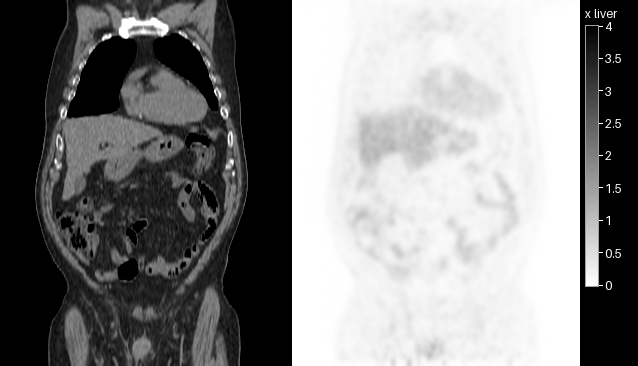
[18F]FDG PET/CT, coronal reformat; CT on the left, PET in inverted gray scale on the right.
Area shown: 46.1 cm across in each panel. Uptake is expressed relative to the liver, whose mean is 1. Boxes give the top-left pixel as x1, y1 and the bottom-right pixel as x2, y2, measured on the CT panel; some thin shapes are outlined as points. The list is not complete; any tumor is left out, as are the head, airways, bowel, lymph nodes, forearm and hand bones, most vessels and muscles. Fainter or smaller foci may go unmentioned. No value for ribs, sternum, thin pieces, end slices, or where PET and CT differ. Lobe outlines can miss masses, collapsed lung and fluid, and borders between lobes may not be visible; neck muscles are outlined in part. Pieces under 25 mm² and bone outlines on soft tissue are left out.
The plane lies in the front part of the trunk.
The gallbladder is at x1=75 y1=175 x2=85 y2=193, mean uptake 0.5 times the liver's. The liver is at x1=62 y1=116 x2=162 y2=199, mean uptake on this slice 0.9 times the whole liver's mean. The right middle lobe is at x1=68 y1=78 x2=120 y2=115, mean uptake 0.2 times the liver's. Left upper lobe outline 170,34 180,34 181,38 192,44 196,52 200,53 216,97 216,108 209,105 207,97 204,96 201,88 197,87 193,80 189,80 180,71 176,71 172,65 161,62 159,56 156,55 156,41 159,38 169,38: mean uptake 0.2 times the liver's. Right upper lobe x1=80 y1=38 x2=135 y2=80: mean uptake 0.2 times the liver's. Stomach, x1=144 y1=135 x2=184 y2=162 and x1=105 y1=150 x2=142 y2=177, mean uptake 0.6 times the liver's. Myocardium, x1=171 y1=88 x2=207 y2=121, mean uptake 0.5 times the liver's. Right atrium x1=120 y1=75 x2=139 y2=115: mean uptake 0.5 times the liver's. The left ventricle is at x1=181 y1=97 x2=202 y2=118, mean uptake 0.5 times the liver's. Right ventricle x1=139 y1=69 x2=184 y2=124: mean uptake 0.5 times the liver's. Sternum: x1=124 y1=16 x2=159 y2=37. Right ribs at x1=103 y1=34 x2=109 y2=40 and x1=89 y1=47 x2=93 y2=52 and x1=79 y1=63 x2=84 y2=68 and x1=73 y1=78 x2=78 y2=83 and x1=68 y1=91 x2=74 y2=99 and x1=61 y1=109 x2=66 y2=118 and x1=56 y1=135 x2=61 y2=149. The left ribs are at x1=179 y1=31 x2=186 y2=37 and x1=193 y1=44 x2=198 y2=49 and x1=204 y1=59 x2=208 y2=65 and x1=209 y1=75 x2=214 y2=80 and x1=215 y1=91 x2=219 y2=99 and x1=220 y1=106 x2=227 y2=118 and x1=228 y1=131 x2=231 y2=143.